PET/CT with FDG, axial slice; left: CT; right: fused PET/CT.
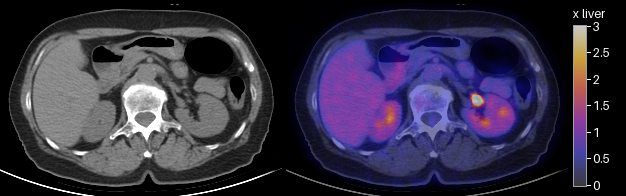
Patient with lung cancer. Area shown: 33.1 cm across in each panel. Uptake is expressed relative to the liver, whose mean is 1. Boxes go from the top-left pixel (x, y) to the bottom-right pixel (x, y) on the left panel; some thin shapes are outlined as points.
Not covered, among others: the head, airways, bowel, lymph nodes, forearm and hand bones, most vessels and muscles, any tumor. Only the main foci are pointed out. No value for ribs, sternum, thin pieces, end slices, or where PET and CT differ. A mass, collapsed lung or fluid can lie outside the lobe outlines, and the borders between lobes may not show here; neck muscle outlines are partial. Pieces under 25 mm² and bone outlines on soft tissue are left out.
Abdominal level.
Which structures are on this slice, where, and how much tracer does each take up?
[{"structure": "left kidney", "location": "(175, 94) to (228, 136)", "uptake": "mean uptake 1.2 times the liver's"}, {"structure": "right kidney", "location": "(83, 101) to (115, 141)", "uptake": "mean uptake 1.4 times the liver's"}, {"structure": "liver", "location": "(33, 37) to (98, 145)", "uptake": "here 1.0 times the whole liver's mean"}, {"structure": "pancreas", "location": "(112, 49) to (143, 77)", "uptake": "mean uptake 0.7 times the liver's"}, {"structure": "stomach", "location": "(117, 36) to (183, 58)", "uptake": "mean uptake 0.4 times the liver's"}, {"structure": "aorta", "location": "(137, 64) to (155, 80)", "uptake": "mean uptake 0.7 times the liver's"}, {"structure": "inferior vena cava", "location": "(112, 73) to (127, 84)"}, {"structure": "left deep back muscles", "location": "(153, 132) to (202, 168)", "uptake": "mean uptake 0.3 times the liver's"}, {"structure": "right deep back muscles", "location": "(86, 139) to (141, 173)", "uptake": "mean uptake 0.3 times the liver's"}, {"structure": "vertebrae (parts of two levels)", "location": "(113, 86) to (180, 138) and (144, 151) to (150, 156)", "uptake": "mean uptake 0.7 times the liver's"}, {"structure": "right ribs", "location": "(26, 93) to (30, 109) and (46, 139) to (57, 149) and (75, 152) to (86, 154)"}, {"structure": "left ribs", "location": "(251, 87) to (256, 99) and (235, 123) to (244, 137) and (206, 145) to (218, 149)"}]
On PET there is increased uptake at (185, 94) to (197, 106), in or next to the left kidney (peak over 3 x liver, where the scale ends). On PET there is increased uptake at (102, 116) to (106, 120), in or next to the right kidney (peak uptake 2.3 times the liver's mean).